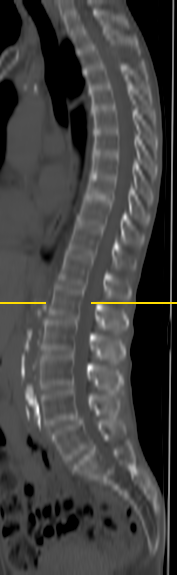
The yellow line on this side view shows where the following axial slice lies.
The slice is at L1.
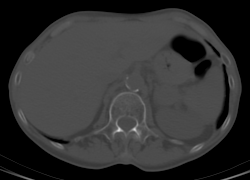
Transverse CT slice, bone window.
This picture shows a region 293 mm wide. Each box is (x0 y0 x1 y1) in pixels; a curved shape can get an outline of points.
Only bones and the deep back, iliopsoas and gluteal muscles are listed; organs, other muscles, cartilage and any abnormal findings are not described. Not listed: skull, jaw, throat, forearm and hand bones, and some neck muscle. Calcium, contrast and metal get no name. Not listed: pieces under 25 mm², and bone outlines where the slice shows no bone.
[{"structure": "L1 vertebra", "location": "(95 92 156 142)"}, {"structure": "left 8th rib", "location": "(221 55 229 64)"}, {"structure": "left 9th rib", "location": "(229 76 234 88)"}, {"structure": "left 10th rib", "location": "(222 115 230 129)"}, {"structure": "left 11th rib", "location": "(191 143 203 152)"}, {"structure": "left 12th rib", "location": "(171 140 182 144)"}, {"structure": "right 9th rib", "location": "(15 72 20 84)"}, {"structure": "right 10th rib", "location": "(18 110 26 123)"}, {"structure": "right 11th rib", "location": "(51 142 62 148)"}, {"structure": "left deep back muscles", "location": "(133 140 178 163)"}, {"structure": "right deep back muscles", "location": "(72 140 120 161)"}]